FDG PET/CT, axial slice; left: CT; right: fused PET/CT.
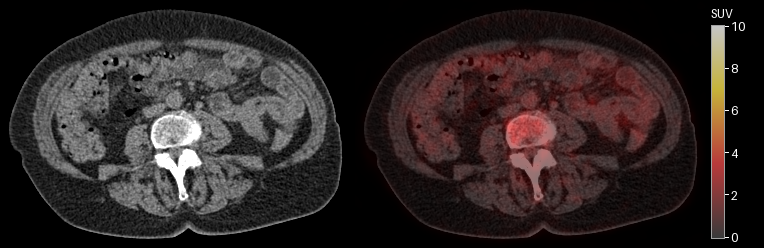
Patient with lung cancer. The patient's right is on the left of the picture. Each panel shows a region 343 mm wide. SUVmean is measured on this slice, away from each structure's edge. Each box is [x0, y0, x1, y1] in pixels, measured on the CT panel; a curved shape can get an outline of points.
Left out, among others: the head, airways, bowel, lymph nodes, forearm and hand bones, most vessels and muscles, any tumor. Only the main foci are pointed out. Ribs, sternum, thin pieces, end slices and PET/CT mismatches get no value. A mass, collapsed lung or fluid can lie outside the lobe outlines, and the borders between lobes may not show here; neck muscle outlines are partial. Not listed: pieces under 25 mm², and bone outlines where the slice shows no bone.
Abdomen.
The aorta is at [166, 91, 182, 107], SUVmean about 1.6. Inferior vena cava: [144, 104, 163, 116]. The left deep back muscles are at [189, 162, 245, 210], SUVmean about 0.7. Right deep back muscles [112, 171, 175, 213]: SUVmean about 0.6. The left psoas is at [201, 113, 229, 149], SUVmean about 0.8. The right psoas is at [124, 125, 146, 158], SUVmean about 0.9. Vertebrae (parts of two levels) [150, 111, 200, 147] and [183, 150, 200, 166] and [156, 153, 168, 166] and outline 183,154 191,159 194,166 187,167 183,173 182,184 186,198 181,200 178,182 172,171 163,166 163,160 171,159 177,168 179,157: SUVmean about 2.6.